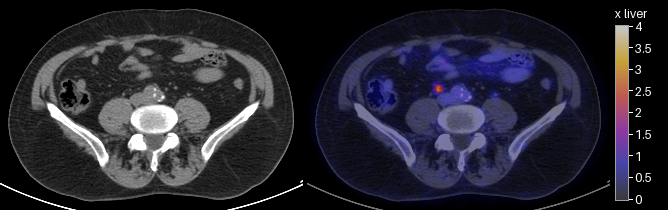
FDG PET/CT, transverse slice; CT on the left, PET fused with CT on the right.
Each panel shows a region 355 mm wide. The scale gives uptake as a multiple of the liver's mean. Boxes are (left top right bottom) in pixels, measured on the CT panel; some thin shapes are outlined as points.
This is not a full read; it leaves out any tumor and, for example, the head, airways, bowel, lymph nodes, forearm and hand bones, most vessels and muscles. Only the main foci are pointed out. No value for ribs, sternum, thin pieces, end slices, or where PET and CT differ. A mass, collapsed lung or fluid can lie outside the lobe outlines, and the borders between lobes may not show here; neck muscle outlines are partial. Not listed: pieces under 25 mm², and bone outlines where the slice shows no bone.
Lower abdomen, at the iliac crests.
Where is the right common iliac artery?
At (144 87 154 97).
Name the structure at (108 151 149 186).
Right deep back muscles, mean uptake 0.3 times the liver's.
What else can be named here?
Right ilium: outline 48,104 52,104 72,123 99,140 107,155 104,165 100,164 92,147 81,136 51,115
Right psoas: (99 99 131 132); mean uptake 0.3 times the liver's
Right common iliac vein: (133 96 140 102)
Vertebrae (parts of two levels): (131 106 176 132) and (169 133 178 144) and (128 134 141 149) and outline 169,137 174,141 175,145 157,154 157,163 154,170 151,168 153,153 160,149 and (134 139 144 149)
Left deep back muscles: (162 151 201 183); mean uptake 0.3 times the liver's
Left common iliac artery: (154 90 164 100)
Left psoas: (176 99 207 130); mean uptake 0.3 times the liver's
Right gluteus medius: outline 59,125 65,126 82,138 91,148 92,155 87,155 65,137 60,131
Left ilium: outline 256,103 255,110 221,138 205,160 202,147 207,140 247,107
There is increased uptake outside the named organs at (128 85 134 92) (peak uptake 3.2 times the liver's mean).